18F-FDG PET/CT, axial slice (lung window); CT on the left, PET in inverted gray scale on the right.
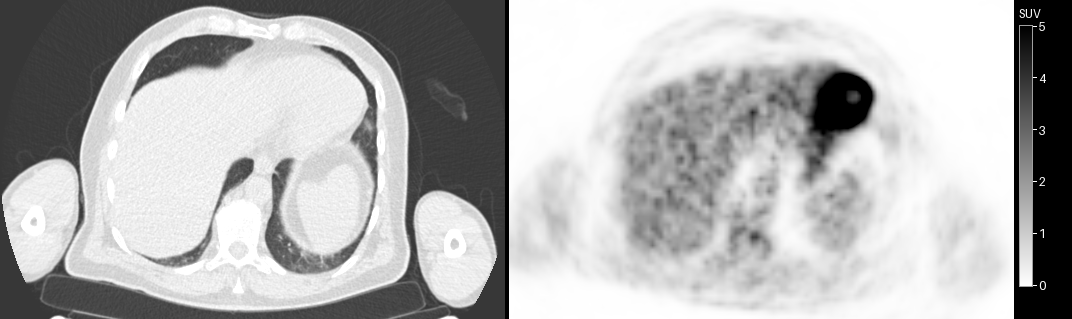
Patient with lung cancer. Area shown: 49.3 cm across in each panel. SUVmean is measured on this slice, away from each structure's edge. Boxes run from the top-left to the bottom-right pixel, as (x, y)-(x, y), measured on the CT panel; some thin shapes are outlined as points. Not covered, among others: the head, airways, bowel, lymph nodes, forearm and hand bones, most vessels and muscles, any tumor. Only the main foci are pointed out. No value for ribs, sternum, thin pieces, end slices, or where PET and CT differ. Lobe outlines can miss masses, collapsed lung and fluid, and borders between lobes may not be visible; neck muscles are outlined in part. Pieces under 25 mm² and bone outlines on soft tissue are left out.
Lower chest and upper abdomen.
Outlined structures:
- Liver: (114, 70)-(273, 256); SUVmean 2.0
- Left lower lobe: outline (361, 153) (376, 154) (376, 192) (367, 227) (359, 243) (347, 260) (334, 269) (319, 273) (297, 273) (284, 269) (274, 260) (264, 239) (272, 213) (272, 174) (275, 172) (275, 167) (281, 160) (293, 159) (293, 172) (288, 177) (287, 187) (280, 199) (279, 207) (283, 227) (300, 247) (312, 253) (330, 254) (350, 244) (363, 229) (368, 218) (374, 182) (368, 164); SUVmean 0.4
- Right lower lobe: outline (241, 157) (248, 157) (253, 160) (253, 169) (242, 183) (238, 184) (233, 189) (229, 189) (220, 200) (220, 204) (217, 207) (213, 221) (211, 222) (211, 238) (202, 255) (194, 263) (179, 267) (164, 266) (163, 264) (149, 260) (146, 256) (151, 257) (152, 259) (176, 256) (177, 254) (190, 251) (200, 243) (208, 232) (218, 196) (220, 195) (224, 179) (226, 178) (226, 173) (235, 160) (240, 159); SUVmean 0.5
- Right middle lobe: (132, 34)-(253, 95); SUVmean 0.2
- Left upper lobe: outline (321, 45) (350, 57) (374, 88) (376, 153) (360, 152) (351, 143) (352, 134) (369, 106) (363, 83) (339, 59) (321, 50); SUVmean 0.5
- Spleen: (297, 165)-(359, 250); SUVmean 1.4
- Myocardium: (291, 73)-(364, 152); SUVmean 4.6
- Left ventricle: (315, 82)-(356, 123); above SUV 5, the top of the scale
- Right ventricle: (271, 57)-(337, 110); SUVmean 2.4
- Aorta: (244, 177)-(271, 204); SUVmean 1.5
- Inferior vena cava: (229, 140)-(253, 158)
- Left deep back muscles: (243, 268)-(307, 295); SUVmean 0.9
- Right deep back muscles: (174, 267)-(233, 290); SUVmean 0.8
- Left humerus: (444, 229)-(465, 257); SUVmean 0.4
- Right humerus: (22, 206)-(44, 235); SUVmean 0.8
- Sternum: (241, 25)-(273, 37)
- Vertebrae (parts of two levels): (206, 205)-(270, 273) and (234, 277)-(242, 292); SUVmean 1.9
- Right ribs: (132, 54)-(146, 78) and (115, 102)-(125, 121) and (109, 142)-(116, 158) and (107, 180)-(113, 201) and (114, 228)-(130, 253) and (177, 261)-(208, 273)
- Left ribs: (375, 83)-(384, 109) and (377, 133)-(384, 153) and (378, 170)-(384, 192) and (368, 208)-(377, 233) and (332, 257)-(356, 276) and (263, 257)-(284, 273)